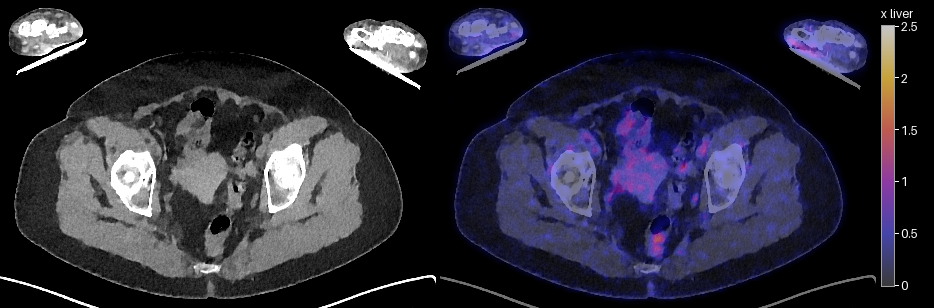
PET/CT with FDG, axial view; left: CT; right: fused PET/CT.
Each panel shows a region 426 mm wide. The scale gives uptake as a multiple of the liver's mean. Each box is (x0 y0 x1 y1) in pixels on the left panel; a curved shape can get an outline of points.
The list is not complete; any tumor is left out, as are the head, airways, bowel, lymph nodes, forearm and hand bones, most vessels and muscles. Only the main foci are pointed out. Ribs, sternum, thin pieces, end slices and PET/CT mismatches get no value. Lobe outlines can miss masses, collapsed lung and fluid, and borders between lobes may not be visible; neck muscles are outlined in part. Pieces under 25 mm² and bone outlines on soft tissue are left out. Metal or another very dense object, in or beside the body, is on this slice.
Pelvic level.
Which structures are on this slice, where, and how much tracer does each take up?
Left external iliac or femoral artery: (262 134 269 143). The right external iliac or femoral artery is at (142 129 152 139). The left external iliac or femoral vein is at (256 144 266 159). Right external iliac or femoral vein: (151 140 161 154). The left gluteus maximus is at outline 351,200 357,201 358,220 347,233 287,257 258,273 247,276 230,273 237,255 257,238 277,229 306,223, mean uptake 0.2 times the liver's. The right gluteus maximus is at outline 64,194 99,220 152,235 183,260 186,273 181,276 161,273 68,233 60,220, mean uptake 0.2 times the liver's. Left gluteus medius (293 144 355 217): mean uptake 0.2 times the liver's. Right gluteus medius, (60 148 101 211), mean uptake 0.2 times the liver's. Left gluteus minimus, outline 319,143 326,143 327,146 320,176 307,199 293,208 313,159 314,148, mean uptake 0.3 times the liver's. Right gluteus minimus, outline 96,158 123,203 121,207 110,202 94,179 93,164, mean uptake 0.3 times the liver's. Left iliopsoas (267 120 312 150): mean uptake 0.3 times the liver's. Right iliopsoas, (105 123 150 151), mean uptake 0.3 times the liver's. The left ilium and acetabulum are at (265 143 304 213), mean uptake 0.3 times the liver's. Right ilium and acetabulum, (111 149 155 216), mean uptake 0.2 times the liver's. Coccyx or lowest sacrum: (197 263 218 273). The right femur is at (123 170 136 184).